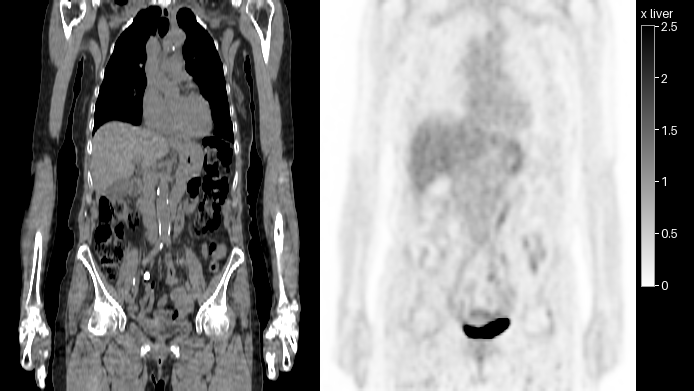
18F-FDG PET/CT, coronal reformat; CT on the left, PET in inverted gray scale on the right.
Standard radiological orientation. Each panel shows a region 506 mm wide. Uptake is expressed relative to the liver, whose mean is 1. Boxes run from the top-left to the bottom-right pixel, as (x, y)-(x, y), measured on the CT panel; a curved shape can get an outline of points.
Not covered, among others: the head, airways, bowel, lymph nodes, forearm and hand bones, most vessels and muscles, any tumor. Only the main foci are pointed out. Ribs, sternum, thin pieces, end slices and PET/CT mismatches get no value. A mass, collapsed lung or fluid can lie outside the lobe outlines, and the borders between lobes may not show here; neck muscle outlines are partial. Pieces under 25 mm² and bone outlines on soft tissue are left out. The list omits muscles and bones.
The plane lies in the middle of the trunk.
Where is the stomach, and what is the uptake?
At (174, 141)-(203, 180); mean uptake 0.9 times the liver's.
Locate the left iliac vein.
At (189, 291)-(195, 299).
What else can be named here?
Liver: (91, 122)-(179, 202); mean uptake on this slice 1.0 times the whole liver's mean
Urinary bladder: (143, 319)-(186, 337); peak above 2.5 times the liver's mean, the top of the scale
Right middle lobe: (94, 78)-(145, 121); mean uptake 0.3 times the liver's
Right iliac artery: outline (159, 238) (164, 238) (164, 243) (161, 244) (161, 249) (155, 253) (153, 259) (150, 259) (149, 262) (142, 265) (143, 260) (146, 259) (146, 256) (151, 252) and (132, 278)-(138, 293)
Gallbladder: (105, 178)-(130, 199); mean uptake 0.3 times the liver's
Right upper lobe: (103, 6)-(161, 80); mean uptake 0.2 times the liver's
Pancreas: (140, 172)-(156, 199) and (176, 175)-(186, 184)
Pulmonary artery: (162, 53)-(183, 74); mean uptake 0.7 times the liver's
Inferior vena cava: (146, 203)-(157, 237) and (146, 125)-(152, 130)
Right atrium: (142, 84)-(169, 127); mean uptake 0.8 times the liver's
Left lower lobe: (229, 138)-(232, 140)
Left common iliac artery: (165, 238)-(169, 246)
Left iliac artery: (180, 260)-(186, 265)
Left ventricle: (170, 97)-(207, 134); mean uptake 0.7 times the liver's
Right external iliac vein: (125, 294)-(131, 302)
Portal and splenic vein: (135, 156)-(139, 162)
Left upper lobe: (176, 9)-(232, 137); mean uptake 0.2 times the liver's
Aorta: (157, 172)-(170, 237) and (163, 31)-(185, 49) and (157, 75)-(177, 96); mean uptake 0.7 times the liver's
Right ventricle: (162, 122)-(175, 134)
Right lower lobe: (93, 113)-(140, 130)
Myocardium: outline (188, 94) (199, 94) (208, 103) (212, 127) (206, 137) (196, 137) (195, 140) (192, 140) (191, 137) (181, 137) (171, 124) (171, 109) (179, 127) (183, 131) (188, 131) (189, 135) (200, 135) (201, 131) (206, 130) (208, 119) (205, 106) (199, 99) (195, 99) (194, 96) (188, 96)